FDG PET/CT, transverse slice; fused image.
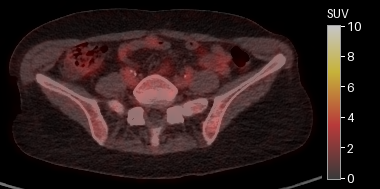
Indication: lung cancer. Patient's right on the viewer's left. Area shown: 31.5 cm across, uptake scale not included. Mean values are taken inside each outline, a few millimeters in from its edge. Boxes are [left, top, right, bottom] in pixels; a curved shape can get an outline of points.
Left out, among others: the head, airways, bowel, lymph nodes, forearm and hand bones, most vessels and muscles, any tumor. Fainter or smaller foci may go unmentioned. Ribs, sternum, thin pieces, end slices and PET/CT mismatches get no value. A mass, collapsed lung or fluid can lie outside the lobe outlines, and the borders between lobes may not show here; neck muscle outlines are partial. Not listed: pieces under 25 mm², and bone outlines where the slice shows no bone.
The slice passes through the pelvis.
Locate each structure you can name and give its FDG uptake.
The left iliac artery is at [184, 68, 193, 77]. Right iliac artery: [123, 68, 134, 73]. Left iliac vein at [173, 77, 186, 87]. The right iliac vein is at [126, 74, 136, 85]. The left deep back muscles are at [161, 130, 199, 153], SUVmean 0.6. Right deep back muscles, [110, 125, 149, 153], SUVmean 0.6. Left gluteus medius outline 270,75 274,82 268,92 230,124 223,126 223,119 233,101: SUVmean 0.7. Right gluteus medius, outline 43,89 61,95 78,106 86,119 86,127 82,127 49,102 42,94, SUVmean 0.7. Left iliopsoas [187, 71, 247, 94]: SUVmean 0.8. The right psoas is at [96, 73, 126, 96], SUVmean 0.8. Right iliacus: [66, 84, 90, 96]. Left ilium, outline 280,53 285,57 284,63 232,99 221,117 215,137 208,144 203,136 203,124 215,98 245,82, SUVmean 1.7. Right ilium, outline 36,74 96,103 107,129 102,145 93,137 87,116 80,106 41,85, SUVmean 1.6. Sacrum, [167, 99, 207, 120] and [108, 101, 123, 113] and [128, 108, 141, 117] and [152, 128, 160, 142], SUVmean 1.5. Vertebra [133, 75, 176, 101] and [131, 116, 142, 124] and [168, 119, 176, 122]: SUVmean 1.9.